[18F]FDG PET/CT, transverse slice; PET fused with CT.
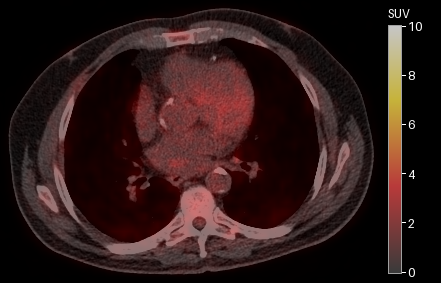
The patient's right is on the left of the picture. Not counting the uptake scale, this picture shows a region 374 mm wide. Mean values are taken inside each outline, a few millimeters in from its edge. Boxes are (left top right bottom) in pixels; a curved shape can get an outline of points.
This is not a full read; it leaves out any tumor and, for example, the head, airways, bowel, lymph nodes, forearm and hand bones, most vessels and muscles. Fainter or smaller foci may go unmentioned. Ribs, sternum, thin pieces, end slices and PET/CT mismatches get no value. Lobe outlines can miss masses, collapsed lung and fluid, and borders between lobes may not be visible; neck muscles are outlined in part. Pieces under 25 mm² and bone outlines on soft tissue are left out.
Chest.
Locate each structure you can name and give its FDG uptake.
Outlined structures:
Left lower lobe: (224 152 317 228); SUVmean 0.8
Right lower lobe: (65 167 178 242); SUVmean 0.8
Right middle lobe: (65 67 140 171); SUVmean 0.6
Left upper lobe: (222 38 317 157); SUVmean 0.5
Right upper lobe: (95 51 134 76)
Myocardium: outline 222,61 240,64 251,77 255,91 254,111 248,125 245,130 231,136 218,130 219,126 231,123 238,116 244,99 241,84 231,73 218,74 212,80 205,120 190,99 202,75 213,64; SUVmean 2.0
Left atrium: (152 126 218 173); SUVmean 1.5
Right atrium: (132 89 155 137); SUVmean 1.6
Left ventricle: (206 74 243 128) and (193 106 201 119); SUVmean 2.3
Right ventricle: (158 54 211 97); SUVmean 1.2
Aorta: (158 103 189 128) and (206 167 231 193); SUVmean 1.6
Left deep back muscles: (207 237 248 254); SUVmean 0.8
Right deep back muscles: (158 238 197 257); SUVmean 0.8
Left scapula: (330 144 348 185)
Right scapula: (37 186 57 210)
Sternum: (162 29 196 45)
Vertebrae (parts of two levels): outline 192,189 205,189 211,195 214,204 212,222 229,229 234,234 232,239 204,233 202,229 207,220 198,214 191,220 197,233 167,245 167,238 186,223 181,200 184,192 and (198 235 206 256); SUVmean 1.4
Right ribs: (59 100 72 140) and outline 55,169 63,180 64,187 71,198 75,216 80,222 65,207 56,185 and outline 179,213 182,223 155,247 134,253 110,250 109,246 113,244 137,243 151,237
Left ribs: (249 37 266 46) and (301 77 318 110) and (312 149 325 199) and outline 217,208 226,217 250,228 285,226 289,230 271,237 246,236 218,222 214,215